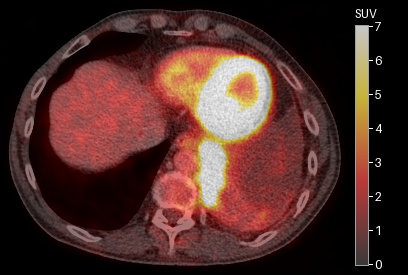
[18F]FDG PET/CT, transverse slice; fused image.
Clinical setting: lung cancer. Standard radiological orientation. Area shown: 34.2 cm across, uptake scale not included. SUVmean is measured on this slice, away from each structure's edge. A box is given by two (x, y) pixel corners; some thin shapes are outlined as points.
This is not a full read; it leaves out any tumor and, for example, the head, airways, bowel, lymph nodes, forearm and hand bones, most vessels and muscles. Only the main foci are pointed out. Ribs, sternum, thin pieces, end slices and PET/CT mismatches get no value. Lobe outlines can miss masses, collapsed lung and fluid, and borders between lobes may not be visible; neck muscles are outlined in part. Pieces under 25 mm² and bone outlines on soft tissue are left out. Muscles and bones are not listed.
Level of the lung bases and upper abdomen.
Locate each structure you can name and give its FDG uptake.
| Structure | Location | Uptake |
|---|---|---|
| liver | (48, 60)-(163, 170) | mean SUV 1.9 |
| lower lobe of the right lung | outline (65, 70) (70, 71) (69, 75) (56, 84) (47, 97) (44, 133) (47, 147) (65, 173) (77, 177) (103, 176) (164, 142) (169, 145) (140, 206) (126, 223) (113, 229) (80, 226) (65, 220) (45, 200) (34, 173) (30, 139) (40, 93) (51, 77) | mean SUV 0.4 |
| middle lobe of the right lung | outline (105, 33) (136, 34) (138, 38) (129, 49) (84, 59) (70, 70) (59, 70) (73, 54) | mean SUV 0.2 |
| heart muscle | (191, 54)-(266, 129) | above the display maximum of SUV 7 |
| left ventricle | (211, 62)-(258, 115) | mean SUV 5.9 |
| right ventricle | (156, 45)-(236, 101) | mean SUV 3.5 |
| aorta | (174, 150)-(196, 172) | mean SUV 2.3 |
| IVC | (133, 122)-(163, 149) | mean SUV 1.1 |
Increased uptake in the lower chest or upper abdomen, left of the midline, next to the aorta covers (194, 137)-(236, 208) (peak above the display maximum of SUV 7).